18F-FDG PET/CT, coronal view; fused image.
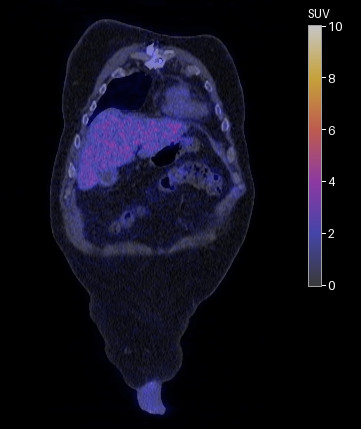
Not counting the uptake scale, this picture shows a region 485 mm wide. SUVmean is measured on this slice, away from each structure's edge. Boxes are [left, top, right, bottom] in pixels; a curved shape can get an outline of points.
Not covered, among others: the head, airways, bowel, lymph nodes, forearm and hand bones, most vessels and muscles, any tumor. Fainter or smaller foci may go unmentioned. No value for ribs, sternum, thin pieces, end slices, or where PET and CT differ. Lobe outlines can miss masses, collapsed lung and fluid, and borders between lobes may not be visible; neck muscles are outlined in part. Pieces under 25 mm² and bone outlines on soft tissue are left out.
The plane lies in the front part of the trunk.
Gallbladder [101, 170, 117, 184]: mean SUV 1.3. Liver [77, 109, 188, 190]: mean SUV 2.5. Middle lobe of the right lung, [93, 79, 150, 115], mean SUV 0.5. Upper lobe of the right lung at [112, 73, 148, 81]. The stomach with its contents is at [149, 139, 200, 168], mean SUV 0.7. Right ventricle, [165, 84, 203, 115], mean SUV 1.5. Sternum: [143, 47, 165, 68]. The right ribs are at [99, 84, 104, 93] and [90, 101, 95, 110] and [82, 114, 87, 123] and [75, 135, 78, 147] and [68, 163, 74, 175]. Left ribs at [204, 81, 211, 91] and [216, 105, 219, 113] and [221, 118, 228, 130].